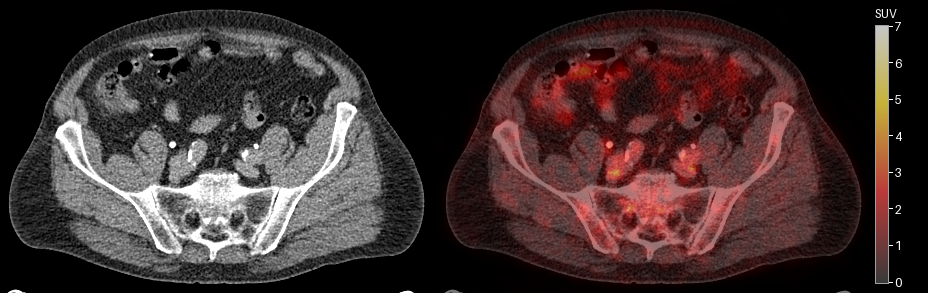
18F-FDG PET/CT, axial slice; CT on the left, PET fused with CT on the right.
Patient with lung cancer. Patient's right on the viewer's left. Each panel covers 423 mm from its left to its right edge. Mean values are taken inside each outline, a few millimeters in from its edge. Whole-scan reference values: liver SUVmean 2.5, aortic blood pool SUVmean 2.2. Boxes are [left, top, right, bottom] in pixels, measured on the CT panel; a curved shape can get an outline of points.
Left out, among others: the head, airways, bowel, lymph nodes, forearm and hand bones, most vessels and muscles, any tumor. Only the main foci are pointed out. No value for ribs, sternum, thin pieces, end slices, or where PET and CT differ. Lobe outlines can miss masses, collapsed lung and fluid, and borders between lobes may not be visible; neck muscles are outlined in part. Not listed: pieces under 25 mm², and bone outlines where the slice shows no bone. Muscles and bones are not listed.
Pelvic level.
On this slice:
- Left iliac artery: [243, 149, 260, 162]
- Right iliac artery: [188, 140, 205, 159]; SUVmean about 2.3, similar to the liver
- Left iliac vein: [235, 160, 259, 178]; SUVmean about 2.2, similar to the liver
- Right iliac vein: [169, 156, 187, 175]; SUVmean about 2.4, similar to the liver